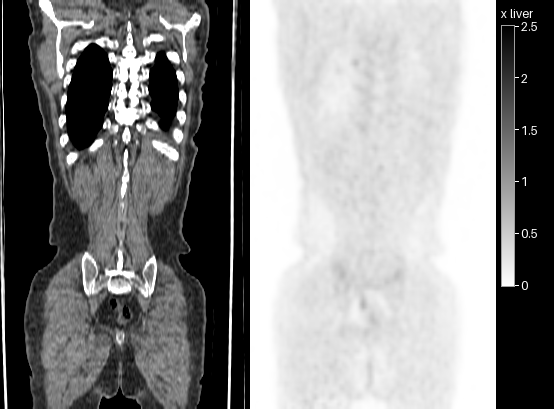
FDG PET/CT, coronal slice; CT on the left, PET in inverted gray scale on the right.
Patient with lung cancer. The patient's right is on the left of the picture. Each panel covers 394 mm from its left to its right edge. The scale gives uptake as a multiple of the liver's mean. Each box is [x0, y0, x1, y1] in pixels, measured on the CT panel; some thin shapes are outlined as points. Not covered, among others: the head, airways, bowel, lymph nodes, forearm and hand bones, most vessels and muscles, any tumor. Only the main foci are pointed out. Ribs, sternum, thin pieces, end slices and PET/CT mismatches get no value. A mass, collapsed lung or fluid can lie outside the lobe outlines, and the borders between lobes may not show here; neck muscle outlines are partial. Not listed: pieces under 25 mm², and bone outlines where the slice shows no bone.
The plane lies in the back part of the trunk.
Left lower lobe [149, 56, 176, 118]: mean uptake 0.2 times the liver's. Right lower lobe, [67, 47, 111, 146], mean uptake 0.2 times the liver's. The left deep back muscles are at [124, 131, 170, 271] and [133, 22, 147, 52], mean uptake 0.3 times the liver's. Right deep back muscles [76, 134, 121, 271] and [109, 19, 126, 46]: mean uptake 0.3 times the liver's. Left gluteus maximus, [132, 265, 186, 402], mean uptake 0.2 times the liver's. The right gluteus maximus is at [42, 256, 107, 402], mean uptake 0.3 times the liver's. The left ilium is at [143, 256, 156, 292], mean uptake 0.5 times the liver's. The right ilium is at [82, 253, 96, 292], mean uptake 0.5 times the liver's. Sacrum and coccyx outline 119,262 121,262 122,272 133,272 141,283 145,284 147,296 144,296 144,293 134,283 131,283 130,289 126,289 125,292 112,292 111,289 109,292 106,283 101,289 92,292 92,284 96,284 100,280 100,275 105,274 105,269 108,272 115,272 and [116, 331, 123, 342]: mean uptake 0.5 times the liver's. Left scapula, outline 193,16 199,16 199,21 195,27 192,27 185,34 183,41 186,53 185,61 183,58 181,31 176,30 175,27 167,30 160,19 163,19 168,25 169,22 175,22 176,25 186,25, mean uptake 0.3 times the liver's. Right scapula outline 40,0 47,0 50,3 53,15 59,22 70,22 71,19 82,19 84,25 92,22 89,30 85,30 80,24 67,24 66,27 61,28 58,49 62,59 62,77 59,77 57,68 56,44 58,31 54,22 46,15 46,12 42,11: mean uptake 0.3 times the liver's. Vertebrae (parts of 12 levels): [127, 22, 130, 30] and [127, 34, 132, 46] and [143, 37, 148, 46] and [111, 41, 118, 49] and [122, 47, 134, 58] and [115, 56, 145, 71] and [119, 69, 127, 83] and [130, 69, 142, 86] and [117, 84, 126, 102] and [129, 84, 140, 105] and [114, 103, 145, 124] and [108, 125, 118, 133] and [136, 125, 145, 133] and [122, 128, 129, 143] and [114, 140, 116, 146] and [124, 150, 127, 164] and [122, 162, 128, 180] and [122, 181, 125, 196] and [118, 250, 121, 261]. Right ribs: [97, 37, 110, 46] and [72, 41, 86, 52] and [109, 53, 115, 61] and [67, 59, 75, 71] and [113, 69, 118, 77] and [64, 75, 69, 86] and [111, 84, 117, 93] and [61, 97, 66, 108] and [109, 100, 115, 108] and [59, 116, 64, 127] and [104, 119, 110, 127] and [60, 134, 66, 146] and [91, 140, 101, 149] and [67, 153, 75, 164]. The left ribs are at [149, 34, 162, 43] and [146, 50, 153, 61] and [167, 50, 178, 61] and [141, 69, 148, 80] and [177, 72, 183, 83] and [141, 84, 147, 93] and [179, 91, 185, 105] and [142, 100, 149, 111] and [178, 112, 185, 124] and [146, 119, 156, 130] and [174, 128, 182, 143] and [154, 140, 177, 158].